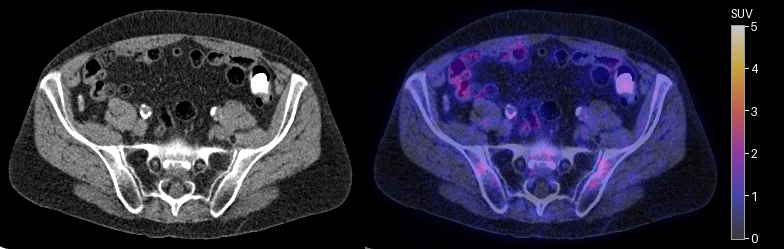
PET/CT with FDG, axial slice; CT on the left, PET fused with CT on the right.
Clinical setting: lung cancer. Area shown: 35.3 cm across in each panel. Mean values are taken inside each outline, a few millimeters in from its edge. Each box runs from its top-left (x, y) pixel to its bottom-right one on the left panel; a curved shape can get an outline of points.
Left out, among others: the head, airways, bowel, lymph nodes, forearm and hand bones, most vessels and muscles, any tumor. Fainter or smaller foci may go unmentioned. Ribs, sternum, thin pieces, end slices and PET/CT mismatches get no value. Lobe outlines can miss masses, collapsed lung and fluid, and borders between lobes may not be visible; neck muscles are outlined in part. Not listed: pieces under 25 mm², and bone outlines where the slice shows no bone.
The slice passes through the pelvis.
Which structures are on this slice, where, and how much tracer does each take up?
Left iliac artery: (212, 108) to (222, 116). The right iliac artery is at (139, 105) to (149, 116). Left iliac vein: (213, 127) to (229, 138). Right iliac vein: (133, 119) to (146, 133). Left deep back muscles (181, 204) to (205, 221): SUVmean about 0.7. The right deep back muscles are at (146, 199) to (169, 220), SUVmean about 0.7. Left gluteus maximus (230, 187) to (279, 217): SUVmean about 0.5. Right gluteus maximus, (72, 184) to (118, 213), SUVmean about 0.6. The left gluteus medius is at outline (307, 102) (314, 105) (319, 116) (314, 158) (283, 177) (243, 192) (250, 171) (300, 133) (301, 113), SUVmean about 0.6. The right gluteus medius is at (35, 110) to (109, 187), SUVmean about 0.5. Left gluteus minimus at (283, 116) to (300, 144). The right gluteus minimus is at (47, 101) to (69, 140). Left iliopsoas (221, 91) to (286, 146): SUVmean about 0.8. The right iliopsoas is at (67, 99) to (135, 143), SUVmean about 0.8. Left ilium, outline (292, 74) (299, 74) (306, 84) (288, 130) (279, 143) (251, 165) (234, 200) (215, 217) (210, 212) (213, 198) (219, 184) (232, 170) (239, 151) (262, 147) (283, 126), SUVmean about 1.1. Right ilium, outline (53, 71) (60, 74) (63, 101) (72, 126) (95, 144) (118, 145) (120, 161) (131, 174) (138, 191) (140, 200) (136, 193) (135, 201) (142, 205) (138, 212) (127, 209) (118, 197) (110, 171) (99, 154) (75, 138) (59, 120) (55, 107) (41, 87) (42, 79), SUVmean about 1.1. Sacrum (119, 141) to (235, 215): SUVmean about 0.7.